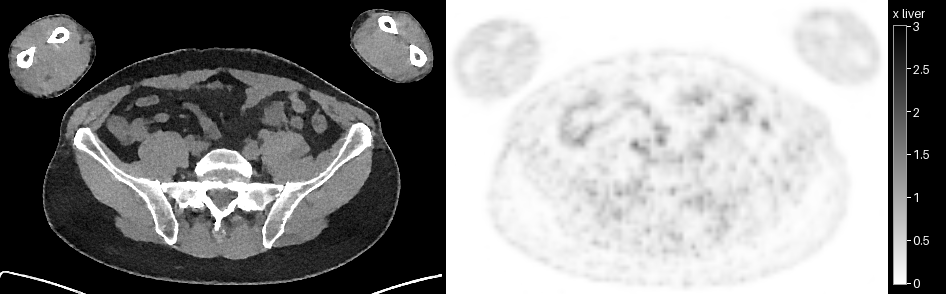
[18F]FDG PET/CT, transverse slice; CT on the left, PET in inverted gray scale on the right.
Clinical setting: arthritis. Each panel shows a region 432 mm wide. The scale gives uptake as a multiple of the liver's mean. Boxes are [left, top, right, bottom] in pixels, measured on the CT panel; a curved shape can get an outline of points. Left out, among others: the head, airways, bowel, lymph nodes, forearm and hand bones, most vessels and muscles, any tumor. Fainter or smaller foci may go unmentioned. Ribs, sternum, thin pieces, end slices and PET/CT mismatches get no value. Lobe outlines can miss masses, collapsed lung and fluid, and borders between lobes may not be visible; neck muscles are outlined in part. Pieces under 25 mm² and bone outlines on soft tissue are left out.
Pelvic level.
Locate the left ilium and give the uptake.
Outline 355,122 368,125 370,144 297,202 285,221 284,230 270,249 266,249 261,230 286,184 310,181 319,176 340,154; mean uptake 0.5 times the liver's.
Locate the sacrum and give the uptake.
Outline 200,179 282,185 282,190 260,210 235,207 222,221 222,233 218,235 214,218 204,204 185,209 162,189 162,182; mean uptake 0.6 times the liver's.
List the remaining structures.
Left iliopsoas: [261, 133, 346, 179]; mean uptake 0.2 times the liver's
Right iliopsoas: [102, 133, 187, 178]; mean uptake 0.2 times the liver's
Vertebra: [195, 150, 251, 174]; mean uptake 0.5 times the liver's
Left iliac vein: [242, 142, 258, 159]; mean uptake 0.7 times the liver's
Right gluteus medius: outline 79,151 143,200 150,213 147,224 140,224 117,212 91,190 77,165 76,153; mean uptake 0.2 times the liver's
Right ilium: outline 79,127 90,129 108,160 123,173 137,179 158,181 178,224 173,244 169,246 157,232 145,199 111,174 96,158 76,146 74,133; mean uptake 0.4 times the liver's
Right iliac vein: [188, 140, 203, 155]
Left gluteus maximus: [287, 225, 323, 242]; mean uptake 0.3 times the liver's
Right gluteus maximus: [114, 219, 153, 239]; mean uptake 0.2 times the liver's
Left gluteus medius: outline 362,153 369,154 369,167 357,192 323,218 294,229 291,219 302,203; mean uptake 0.2 times the liver's
Right deep back muscles: [181, 213, 215, 255]; mean uptake 0.3 times the liver's
Left deep back muscles: [227, 217, 258, 256]; mean uptake 0.3 times the liver's
Right iliac artery: [185, 134, 195, 142]
Left iliac artery: [259, 130, 270, 138]